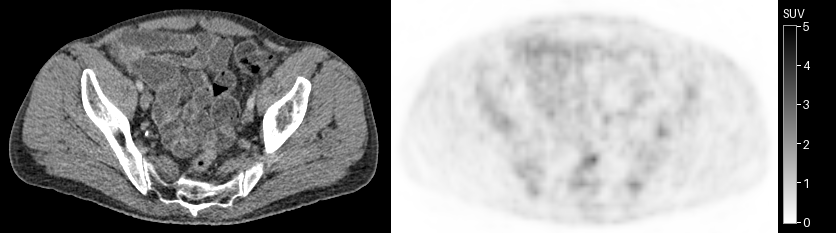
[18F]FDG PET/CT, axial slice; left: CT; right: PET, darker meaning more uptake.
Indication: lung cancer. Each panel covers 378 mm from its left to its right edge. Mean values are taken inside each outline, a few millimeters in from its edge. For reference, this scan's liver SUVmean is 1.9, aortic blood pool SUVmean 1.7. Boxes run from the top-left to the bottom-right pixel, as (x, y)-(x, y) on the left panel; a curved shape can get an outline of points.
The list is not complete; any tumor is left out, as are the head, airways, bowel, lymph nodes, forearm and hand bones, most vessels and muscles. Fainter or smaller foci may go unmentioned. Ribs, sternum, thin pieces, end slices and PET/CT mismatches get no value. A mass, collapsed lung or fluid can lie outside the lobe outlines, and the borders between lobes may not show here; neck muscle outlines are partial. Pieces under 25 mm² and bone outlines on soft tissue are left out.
Pelvic level.
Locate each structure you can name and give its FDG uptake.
| Structure | Location | Uptake |
|---|---|---|
| left external iliac artery | (246, 95)-(254, 106) | - |
| right external iliac artery | (135, 80)-(142, 89) | - |
| left external iliac vein | (242, 106)-(253, 122) | - |
| right external iliac vein | (140, 90)-(150, 109) | - |
| right deep back muscles | (165, 204)-(181, 209) | - |
| left gluteus maximus | outline (340, 157) (351, 159) (347, 171) (339, 179) (297, 189) (256, 208) (240, 211) (239, 206) (246, 198) (280, 173) | SUVmean 0.4 |
| right gluteus maximus | outline (38, 152) (71, 153) (101, 164) (131, 184) (153, 208) (139, 208) (81, 180) (48, 171) (35, 159) | SUVmean 0.3 |
| left gluteus medius | (279, 75)-(362, 166) | SUVmean 0.4 |
| right gluteus medius | outline (46, 70) (56, 72) (59, 105) (67, 122) (100, 149) (111, 153) (114, 163) (74, 149) (42, 149) (29, 143) (26, 134) (29, 107) (38, 78) | SUVmean 0.4 |
| left gluteus minimus | (292, 75)-(328, 140) | SUVmean 0.5 |
| right gluteus minimus | outline (66, 64) (76, 69) (77, 97) (88, 117) (104, 135) (102, 143) (83, 131) (66, 111) (62, 88) | SUVmean 0.5 |
| left iliopsoas | (257, 50)-(316, 108) | SUVmean 0.6 |
| right iliopsoas | (80, 49)-(134, 111) | SUVmean 0.7 |
| left ilium | (263, 76)-(310, 152) and (243, 163)-(262, 194) | SUVmean 1.0 |
| right ilium | outline (85, 69) (93, 72) (101, 91) (127, 118) (131, 142) (141, 153) (145, 183) (139, 189) (129, 179) (105, 133) (83, 106) (82, 75) | SUVmean 1.1 |
| sacrum | (143, 161)-(242, 214) | SUVmean 0.8 |